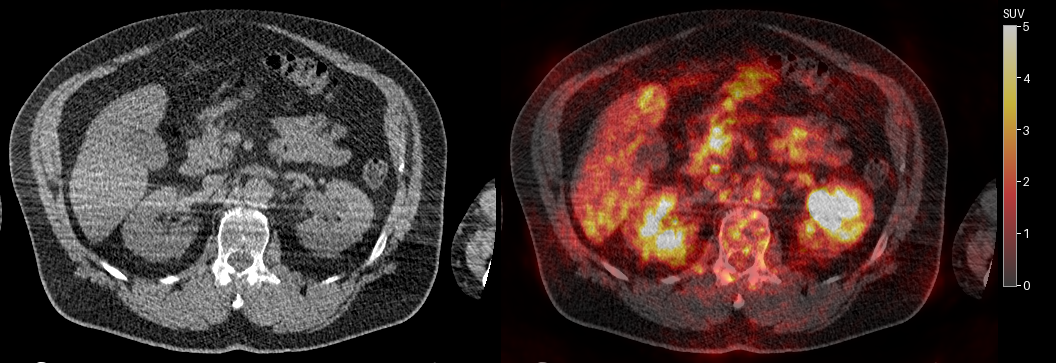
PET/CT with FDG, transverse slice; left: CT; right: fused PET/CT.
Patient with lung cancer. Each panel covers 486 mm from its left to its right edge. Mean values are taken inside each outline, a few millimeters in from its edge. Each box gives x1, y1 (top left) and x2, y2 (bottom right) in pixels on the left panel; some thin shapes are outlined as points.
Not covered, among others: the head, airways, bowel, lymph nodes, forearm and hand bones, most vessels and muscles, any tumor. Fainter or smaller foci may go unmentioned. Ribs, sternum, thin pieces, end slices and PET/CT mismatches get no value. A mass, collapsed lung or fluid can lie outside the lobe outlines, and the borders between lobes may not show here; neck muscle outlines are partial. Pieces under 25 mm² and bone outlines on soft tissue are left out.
The slice passes through the abdomen.
| Structure | Location | Uptake |
|---|---|---|
| gallbladder | x1=125 y1=129 x2=167 y2=168 | SUVmean about 1.2 |
| left kidney | x1=297 y1=180 x2=373 y2=254 | SUVmean about 3.4 |
| right kidney | x1=122 y1=186 x2=193 y2=261 | SUVmean about 3.8 |
| liver | x1=69 y1=85 x2=167 y2=241 | SUVmean about 1.9 |
| pancreas | x1=188 y1=123 x2=233 y2=168 | SUVmean about 1.8 outside the focus |
| stomach | x1=205 y1=101 x2=235 y2=117 and x1=243 y1=85 x2=255 y2=96 | - |
| aorta | x1=242 y1=177 x2=272 y2=204 | SUVmean about 2.1 |
| inferior vena cava | x1=202 y1=174 x2=224 y2=191 | SUVmean about 1.8 |
| left deep back muscles | x1=246 y1=280 x2=333 y2=328 | SUVmean about 0.5 |
| right deep back muscles | x1=140 y1=278 x2=230 y2=325 | SUVmean about 0.4 |
| left psoas | x1=271 y1=240 x2=278 y2=259 | - |
| right psoas | x1=205 y1=238 x2=212 y2=256 | - |
| vertebrae (parts of two levels) | x1=209 y1=208 x2=279 y2=284 and x1=223 y1=275 x2=228 y2=282 and x1=248 y1=275 x2=252 y2=282 and x1=233 y1=295 x2=242 y2=307 | SUVmean about 2.0 |
| right ribs | x1=102 y1=262 x2=125 y2=279 and x1=160 y1=277 x2=176 y2=282 | - |
| left ribs | x1=371 y1=232 x2=385 y2=259 and x1=326 y1=275 x2=339 y2=282 | - |
Increased uptake in or close to the left kidney lies at x1=306 y1=225 x2=311 y2=231 and x1=307 y1=189 x2=357 y2=239; brightest of these: peak over SUV 5, where the scale ends. Increased uptake in or close to the right kidney lies at x1=139 y1=198 x2=181 y2=250; peak over SUV 5, where the scale ends.
A focus of increased uptake lies in the pancreas, at x1=208 y1=128 x2=225 y2=150; peak over SUV 5, where the scale ends.